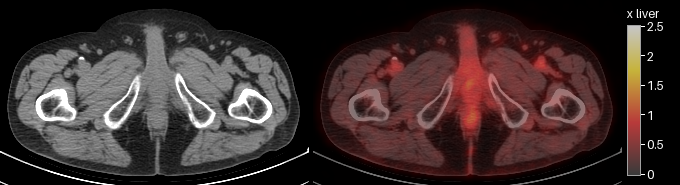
18F-FDG PET/CT, transverse slice; CT on the left, PET fused with CT on the right.
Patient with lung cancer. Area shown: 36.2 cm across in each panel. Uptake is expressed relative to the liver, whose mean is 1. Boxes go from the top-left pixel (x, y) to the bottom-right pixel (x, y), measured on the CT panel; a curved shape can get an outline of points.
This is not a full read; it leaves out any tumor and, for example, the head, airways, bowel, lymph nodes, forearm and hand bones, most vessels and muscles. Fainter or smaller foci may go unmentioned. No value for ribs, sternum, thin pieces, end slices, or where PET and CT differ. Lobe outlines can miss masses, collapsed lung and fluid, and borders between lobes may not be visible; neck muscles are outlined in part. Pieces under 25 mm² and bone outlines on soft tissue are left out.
The slice passes through the pelvis.
Structures:
- Left gluteus maximus: (184, 131) to (267, 164); about 0.3 x liver
- Right gluteus maximus: (45, 127) to (128, 164); about 0.3 x liver
- Left iliopsoas muscle: (240, 84) to (246, 89)
- Left ischiopubic ramus and ischium: outline (177, 73) (187, 89) (214, 111) (214, 117) (208, 125) (200, 128) (191, 122) (173, 80) (173, 75); about 0.3 x liver
- Right ischiopubic ramus and ischium: (104, 75) to (140, 128); about 0.2 x liver
- Left femur: (228, 88) to (271, 123); about 0.2 x liver
- Right femur: (35, 88) to (75, 121); about 0.2 x liver